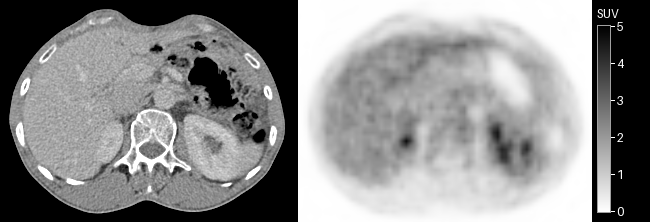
[18F]FDG PET/CT, axial view; CT on the left, PET in inverted gray scale on the right.
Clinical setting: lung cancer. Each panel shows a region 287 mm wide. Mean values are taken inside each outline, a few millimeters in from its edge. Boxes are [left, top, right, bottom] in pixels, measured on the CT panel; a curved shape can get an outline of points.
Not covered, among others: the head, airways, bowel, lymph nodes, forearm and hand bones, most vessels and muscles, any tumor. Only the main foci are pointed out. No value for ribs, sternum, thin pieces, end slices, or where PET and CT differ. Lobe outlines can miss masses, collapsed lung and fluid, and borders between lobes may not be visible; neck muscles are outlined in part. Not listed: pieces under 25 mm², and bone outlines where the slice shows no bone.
Abdomen.
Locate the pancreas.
At [138, 54, 164, 70].
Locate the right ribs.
At [40, 45, 56, 61] and [21, 77, 30, 93] and [17, 122, 24, 144] and [38, 166, 51, 178].
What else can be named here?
Liver: [25, 28, 188, 178]; SUVmean 2.0
Aorta: [154, 88, 177, 109]; SUVmean 2.0, similar to the liver
Vertebra: [114, 110, 190, 173]; SUVmean 2.0
Portal and splenic vein: [117, 62, 154, 81] and [166, 68, 181, 79]; SUVmean 1.6, below the liver
Left psoas: [178, 137, 184, 152]
Left ribs: [245, 54, 258, 67] and [265, 86, 271, 98] and [269, 126, 276, 142] and [246, 166, 259, 178]
Left deep back muscles: [155, 171, 217, 205]; SUVmean 0.7
Right deep back muscles: [74, 173, 144, 204]; SUVmean 0.6
Inferior vena cava: [112, 83, 145, 112]; SUVmean 1.7, similar to the liver
Left kidney: [185, 114, 239, 179]; SUVmean 2.9, above the liver
Right kidney: [95, 120, 122, 162]; SUVmean 2.8, above the liver
Spleen: [237, 142, 261, 173]; SUVmean 1.3, below the liver
Increased uptake in or close to the left kidney lies at [195, 128, 200, 139] and [202, 147, 207, 157]; brightest of these: peak SUV 4.5 in this picture. Increased uptake in or close to the right kidney lies at [105, 138, 111, 144]; peak SUV 4.7 in this picture.